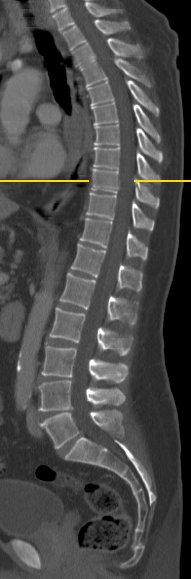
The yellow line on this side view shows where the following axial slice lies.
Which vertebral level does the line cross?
Level: T9.
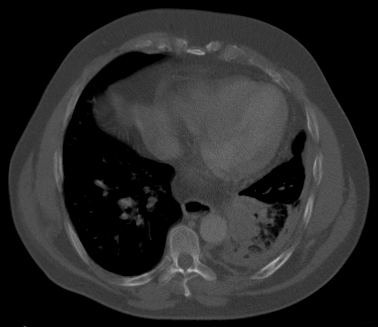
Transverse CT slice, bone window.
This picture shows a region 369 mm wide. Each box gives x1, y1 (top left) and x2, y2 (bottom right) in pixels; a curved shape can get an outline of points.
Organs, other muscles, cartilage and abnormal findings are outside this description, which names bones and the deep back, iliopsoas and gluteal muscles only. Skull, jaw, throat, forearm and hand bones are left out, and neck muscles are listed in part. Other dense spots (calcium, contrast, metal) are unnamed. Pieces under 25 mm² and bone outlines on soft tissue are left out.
[{"structure": "part of T8", "location": "x1=183 y1=280 x2=190 y2=295"}, {"structure": "T9", "location": "x1=166 y1=227 x2=214 y2=279 and x1=160 y1=273 x2=168 y2=281"}, {"structure": "left rib 6", "location": "x1=306 y1=107 x2=317 y2=138"}, {"structure": "left rib 7", "location": "x1=314 y1=154 x2=321 y2=182"}, {"structure": "left rib 8", "location": "x1=303 y1=196 x2=313 y2=224"}, {"structure": "left rib 9", "location": "outline 289,250 291,251 290,255 284,263 270,275 264,278 251,278 261,268"}, {"structure": "right rib 7", "location": "x1=54 y1=150 x2=62 y2=172"}, {"structure": "right rib 8", "location": "x1=64 y1=222 x2=87 y2=263"}, {"structure": "right rib 9", "location": "x1=123 y1=271 x2=153 y2=286 and x1=158 y1=257 x2=168 y2=269"}, {"structure": "sternum", "location": "x1=187 y1=49 x2=204 y2=54"}, {"structure": "left paraspinal muscles", "location": "x1=191 y1=277 x2=231 y2=296"}, {"structure": "right paraspinal muscles", "location": "x1=140 y1=279 x2=180 y2=301"}]